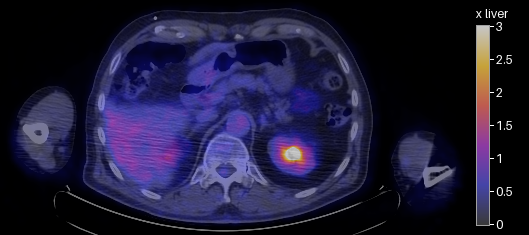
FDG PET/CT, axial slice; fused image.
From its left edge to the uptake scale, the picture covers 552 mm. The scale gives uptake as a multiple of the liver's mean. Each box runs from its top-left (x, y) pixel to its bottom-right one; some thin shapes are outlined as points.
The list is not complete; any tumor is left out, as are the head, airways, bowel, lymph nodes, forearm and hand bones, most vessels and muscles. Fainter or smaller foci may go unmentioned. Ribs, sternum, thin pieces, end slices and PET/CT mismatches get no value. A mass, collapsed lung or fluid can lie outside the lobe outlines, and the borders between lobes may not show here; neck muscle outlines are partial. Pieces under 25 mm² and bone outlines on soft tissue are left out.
The slice passes through the abdomen.
Left adrenal at (259, 115) to (270, 129). Right adrenal at (186, 124) to (205, 137). The left kidney is at (267, 136) to (314, 174), about 1.7 x liver. Liver (103, 101) to (188, 187) and outline (213, 43) (226, 44) (226, 46) (217, 48) (197, 62) (189, 64) (190, 57) (195, 52): mean uptake on this slice 0.8 times the whole liver's mean. The pancreas is at (212, 74) to (269, 94) and (272, 99) to (292, 121), about 0.5 x liver. The stomach with its contents is at (189, 39) to (294, 91), about 0.3 x liver. Aorta (226, 110) to (249, 135): about 0.8 x liver. The IVC is at (197, 110) to (217, 121). The portal or splenic vein is at (210, 93) to (223, 102) and (265, 107) to (270, 114). The left paraspinal muscles are at (231, 186) to (288, 211), about 0.3 x liver. Right paraspinal muscles (166, 187) to (220, 211): about 0.3 x liver. The left humerus is at (423, 167) to (449, 185), about 0.1 x liver. The right humerus is at (24, 123) to (48, 143), about 0.2 x liver. Vertebra (200, 134) to (252, 201): about 0.5 x liver. Right ribs: (110, 53) to (120, 73) and (98, 94) to (103, 110) and (98, 128) to (104, 143) and (109, 162) to (121, 179) and (190, 166) to (204, 183) and (141, 189) to (159, 198). Left ribs at (338, 54) to (348, 72) and (352, 90) to (357, 105) and (351, 123) to (357, 138) and (335, 158) to (349, 175) and (247, 162) to (267, 184) and (295, 188) to (316, 197).
Increased uptake in or close to the left kidney lies at (282, 146) to (302, 161); peak above the display maximum of 3 x liver.